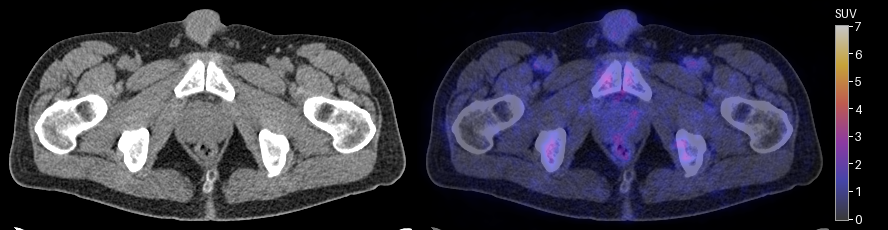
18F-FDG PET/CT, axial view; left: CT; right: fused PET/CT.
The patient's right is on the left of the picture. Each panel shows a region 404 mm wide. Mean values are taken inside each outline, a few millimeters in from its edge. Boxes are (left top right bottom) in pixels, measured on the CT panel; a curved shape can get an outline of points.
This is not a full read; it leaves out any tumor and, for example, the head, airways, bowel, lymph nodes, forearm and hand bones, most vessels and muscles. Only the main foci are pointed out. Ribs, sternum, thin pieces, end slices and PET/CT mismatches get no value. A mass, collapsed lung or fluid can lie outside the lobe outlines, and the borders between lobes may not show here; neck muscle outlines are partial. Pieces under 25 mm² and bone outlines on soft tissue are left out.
Pelvis.
Structures:
- Right femoral artery: (119 56 128 65)
- Left gluteus maximus: (227 155 372 202); mean SUV 0.5
- Right gluteus maximus: (39 153 189 200); mean SUV 0.5
- Left iliopsoas muscle: (296 66 331 91); mean SUV 0.7
- Right iliopsoas muscle: (82 64 115 88); mean SUV 0.8
- Left ischium: (259 129 289 176); mean SUV 1.3
- Left pubis: (205 60 233 101); mean SUV 1.6
- Right ischium: (117 129 147 171); mean SUV 1.6
- Right pubis: (174 60 202 97); mean SUV 1.9
- Coccyx or lowest sacrum: (203 180 210 191)
- Left femur: (303 96 375 153); mean SUV 0.5
- Right femur: (35 94 107 154); mean SUV 0.5